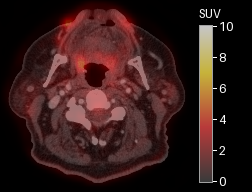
PET/CT with FDG, axial slice; fused image.
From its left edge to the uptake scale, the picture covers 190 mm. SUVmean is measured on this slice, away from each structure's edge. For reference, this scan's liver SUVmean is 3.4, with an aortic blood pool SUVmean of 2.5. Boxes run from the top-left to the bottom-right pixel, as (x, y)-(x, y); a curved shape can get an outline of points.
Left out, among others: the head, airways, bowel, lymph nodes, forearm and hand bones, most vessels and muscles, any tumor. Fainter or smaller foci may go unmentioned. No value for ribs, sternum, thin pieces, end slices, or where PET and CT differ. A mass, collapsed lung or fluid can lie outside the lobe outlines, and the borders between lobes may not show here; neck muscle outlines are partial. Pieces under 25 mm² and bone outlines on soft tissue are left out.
Level of the upper cervical spine.
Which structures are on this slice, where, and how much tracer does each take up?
Cervical vertebrae (parts of two levels): (87, 90)-(105, 108) and (67, 98)-(74, 106) and (104, 102)-(109, 108) and (66, 105)-(83, 121) and (112, 107)-(125, 118) and (73, 113)-(89, 128) and (113, 115)-(120, 120) and (92, 138)-(97, 143)